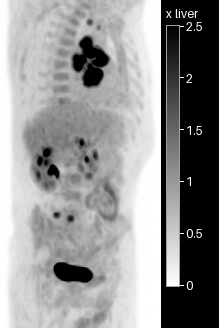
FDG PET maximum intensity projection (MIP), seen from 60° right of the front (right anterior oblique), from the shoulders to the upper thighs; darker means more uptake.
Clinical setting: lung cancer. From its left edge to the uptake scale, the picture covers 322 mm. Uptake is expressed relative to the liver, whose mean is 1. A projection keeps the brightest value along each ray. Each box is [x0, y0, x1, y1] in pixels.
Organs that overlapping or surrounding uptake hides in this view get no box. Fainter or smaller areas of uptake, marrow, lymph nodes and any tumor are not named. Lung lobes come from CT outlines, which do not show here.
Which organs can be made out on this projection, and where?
Organs that stand out:
- Liver: [21, 97, 126, 178]; projected value about 1.1 x the liver's mean
- Left kidney: [67, 132, 103, 185]; peak over 2.5 x liver, where the scale ends
- Right kidney: [27, 139, 62, 193]; peak over 2.5 x liver, where the scale ends
- Urinary bladder: [51, 262, 95, 283]; peak over 2.5 x liver, where the scale ends
An area of increased uptake lies in the chest, near the midline, covering [71, 34, 110, 73]; peak over 2.5 x liver, where the scale ends. Focal uptake in the chest, near the midline, at [85, 19, 93, 25]: peak uptake 1.9 times the liver's mean.